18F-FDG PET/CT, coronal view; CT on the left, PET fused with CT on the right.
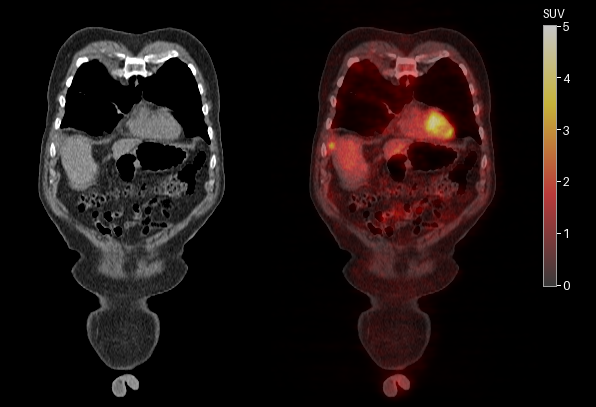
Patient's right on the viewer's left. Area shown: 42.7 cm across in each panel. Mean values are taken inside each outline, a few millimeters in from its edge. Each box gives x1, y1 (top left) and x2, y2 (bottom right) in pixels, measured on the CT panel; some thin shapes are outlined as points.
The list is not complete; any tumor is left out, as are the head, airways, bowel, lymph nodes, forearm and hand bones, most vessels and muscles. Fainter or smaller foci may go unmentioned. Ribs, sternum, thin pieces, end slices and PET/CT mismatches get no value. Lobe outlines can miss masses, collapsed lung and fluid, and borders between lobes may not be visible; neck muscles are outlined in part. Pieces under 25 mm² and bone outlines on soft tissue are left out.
The plane lies in the front part of the trunk.
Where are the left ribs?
At x1=164 y1=51 x2=177 y2=59 and x1=189 y1=64 x2=195 y2=74 and x1=198 y1=84 x2=202 y2=93 and x1=202 y1=105 x2=207 y2=113 and x1=208 y1=128 x2=212 y2=138 and x1=210 y1=154 x2=214 y2=166.
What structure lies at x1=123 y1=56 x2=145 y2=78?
Sternum.
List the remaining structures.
Stomach: x1=115 y1=143 x2=187 y2=177; SUVmean 0.5
Liver: x1=60 y1=137 x2=99 y2=190 and x1=112 y1=139 x2=141 y2=158 and x1=101 y1=154 x2=109 y2=162; SUVmean 1.6
Left ventricle: x1=159 y1=116 x2=177 y2=136; SUVmean 3.2
Right ventricle: x1=128 y1=105 x2=158 y2=140; SUVmean 1.6
Left lower lobe: x1=198 y1=131 x2=209 y2=142
Myocardium: x1=154 y1=107 x2=181 y2=140
Left upper lobe: x1=140 y1=58 x2=206 y2=136; SUVmean 0.3
Right lower lobe: x1=62 y1=84 x2=105 y2=134; SUVmean 0.3
Right ribs: x1=76 y1=58 x2=85 y2=67 and x1=65 y1=77 x2=71 y2=87 and x1=59 y1=98 x2=64 y2=106 and x1=55 y1=118 x2=59 y2=128 and x1=49 y1=143 x2=53 y2=155
Right upper lobe: x1=72 y1=60 x2=140 y2=112; SUVmean 0.6
Right middle lobe: outline 85,94 107,99 116,109 116,113 121,114 109,132 106,130 102,114 97,108 86,102; SUVmean 0.5